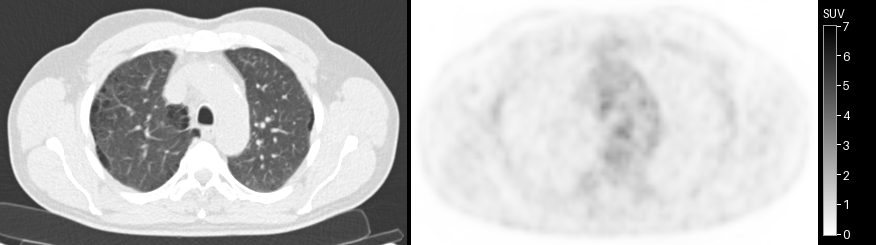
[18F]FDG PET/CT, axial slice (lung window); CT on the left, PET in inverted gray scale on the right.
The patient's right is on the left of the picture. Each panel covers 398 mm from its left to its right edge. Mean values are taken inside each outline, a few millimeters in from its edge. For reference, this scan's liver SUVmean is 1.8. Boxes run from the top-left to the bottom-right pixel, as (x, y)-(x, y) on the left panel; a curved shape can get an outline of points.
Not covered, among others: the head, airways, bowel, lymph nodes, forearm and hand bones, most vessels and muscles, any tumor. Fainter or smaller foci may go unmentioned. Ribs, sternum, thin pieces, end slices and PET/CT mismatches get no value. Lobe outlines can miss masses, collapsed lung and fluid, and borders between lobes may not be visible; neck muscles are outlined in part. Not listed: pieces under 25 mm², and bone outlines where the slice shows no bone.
Thoracic level.
[{"structure": "left upper lobe", "location": "(224, 47)-(314, 191)", "uptake": "SUVmean 0.6, well below the liver"}, {"structure": "right upper lobe", "location": "(89, 50)-(199, 191)", "uptake": "SUVmean 0.6, well below the liver"}, {"structure": "aorta", "location": "(194, 64)-(248, 152)", "uptake": "SUVmean 1.5, below the liver"}, {"structure": "left deep back muscles", "location": "(208, 193)-(237, 214)", "uptake": "SUVmean 0.8"}, {"structure": "right deep back muscles", "location": "(168, 192)-(197, 214)", "uptake": "SUVmean 0.9"}, {"structure": "left scapula", "location": "outline (349, 136) (356, 137) (356, 147) (343, 156) (336, 174) (315, 193) (309, 210) (299, 212) (318, 186) (336, 169)"}, {"structure": "right scapula", "location": "outline (53, 137) (62, 147) (65, 163) (73, 178) (87, 192) (98, 213) (90, 209) (87, 197) (66, 174) (60, 156) (48, 147) (47, 140)"}, {"structure": "sternum", "location": "(186, 31)-(223, 51)"}, {"structure": "vertebrae (parts of two levels)", "location": "(186, 143)-(220, 169) and outline (189, 169) (193, 169) (194, 180) (199, 186) (189, 186) (177, 199) (171, 199) (171, 193) (175, 186) (180, 181) (188, 179) and (208, 170)-(236, 199) and (198, 209)-(203, 217)", "uptake": "SUVmean 1.8"}, {"structure": "right ribs", "location": "(132, 46)-(150, 55) and (81, 87)-(93, 135) and (86, 149)-(103, 177) and outline (183, 161) (185, 173) (165, 196) (145, 202) (134, 202) (124, 196) (158, 189) (176, 174)"}, {"structure": "left ribs", "location": "(256, 41)-(284, 60) and (314, 98)-(322, 131) and (308, 141)-(319, 166) and outline (223, 164) (238, 183) (254, 192) (273, 193) (288, 187) (290, 191) (271, 202) (241, 198) (221, 175)"}]
Focal uptake in the chest, near the midline, next to the right upper lobe, at (190, 102)-(198, 110): peak SUV 3.0 in this picture.